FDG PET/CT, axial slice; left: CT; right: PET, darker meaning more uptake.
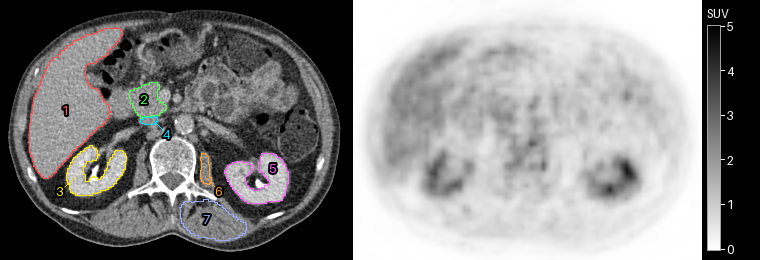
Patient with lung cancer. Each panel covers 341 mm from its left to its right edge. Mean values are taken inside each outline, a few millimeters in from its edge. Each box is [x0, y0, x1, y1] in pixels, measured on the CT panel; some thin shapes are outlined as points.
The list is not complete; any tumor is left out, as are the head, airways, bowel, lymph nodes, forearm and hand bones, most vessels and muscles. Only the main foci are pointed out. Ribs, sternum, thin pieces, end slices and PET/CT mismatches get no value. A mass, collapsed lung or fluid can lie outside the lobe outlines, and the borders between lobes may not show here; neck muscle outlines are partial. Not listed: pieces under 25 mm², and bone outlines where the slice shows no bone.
Abdomen.
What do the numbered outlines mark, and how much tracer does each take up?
1: liver, SUVmean 1.9
2: pancreas, SUVmean 1.6
3: right kidney, SUVmean 2.3
4: inferior vena cava
5: left kidney, SUVmean 2.4
6: left psoas
7: left deep back muscles, SUVmean 0.7
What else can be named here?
Gallbladder: [87, 73, 99, 84]
Stomach: [170, 45, 197, 66]
Aorta: [175, 114, 193, 133]; SUVmean 1.9
Right deep back muscles: [95, 199, 168, 235]; SUVmean 0.7
Right psoas: [135, 151, 146, 181]
Vertebra: outline 175,136 194,148 194,183 216,198 191,192 187,195 183,190 176,193 173,204 163,190 129,196 154,176 149,158 152,147 160,139; SUVmean 1.9
Right ribs: [27, 168, 36, 180] and [63, 208, 77, 212]
Left ribs: [318, 160, 323, 167] and [267, 213, 282, 216]
Increased uptake in or close to the left kidney lies at [271, 165, 278, 175]; peak SUV 4.6 in this picture.